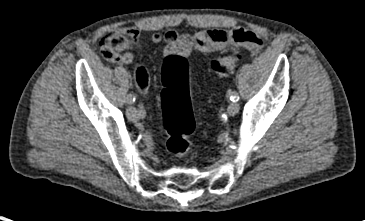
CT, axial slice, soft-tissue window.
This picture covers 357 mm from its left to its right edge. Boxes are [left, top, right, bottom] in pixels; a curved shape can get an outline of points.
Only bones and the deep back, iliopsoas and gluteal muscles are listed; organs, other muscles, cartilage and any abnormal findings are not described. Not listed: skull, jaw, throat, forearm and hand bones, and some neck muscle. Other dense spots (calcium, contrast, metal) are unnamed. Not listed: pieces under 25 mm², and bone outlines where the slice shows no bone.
Pelvic level.
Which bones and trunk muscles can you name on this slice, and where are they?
Left iliac bone: outline 282,53 288,62 287,98 281,111 257,139 254,149 245,156 245,163 238,172 235,159 242,141 243,110 246,102 266,83. The right iliac bone is at outline 80,59 87,62 99,91 121,112 130,139 133,170 125,178 118,172 97,128 78,103 75,65. Sacrum: [132, 147, 233, 204]. Left gluteus maximus: outline 322,141 330,145 333,157 321,168 274,181 242,197 232,195 235,185 263,162 302,152. Right gluteus maximus: outline 35,135 97,162 121,178 136,198 114,194 84,178 34,163 29,150. Left gluteus medius: [263, 61, 331, 154]. Right gluteus medius at outline 49,67 56,67 54,98 60,111 104,155 35,134 31,124 32,104 38,81. The left gluteus minimus is at [272, 58, 305, 129]. The right gluteus minimus is at outline 65,61 71,64 74,98 96,135 78,126 61,103 58,85 61,65. Left iliopsoas muscle at [237, 36, 287, 95]. Right iliopsoas muscle at [78, 45, 128, 103].